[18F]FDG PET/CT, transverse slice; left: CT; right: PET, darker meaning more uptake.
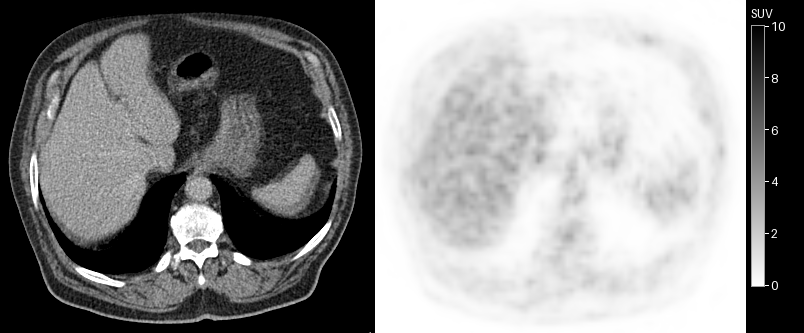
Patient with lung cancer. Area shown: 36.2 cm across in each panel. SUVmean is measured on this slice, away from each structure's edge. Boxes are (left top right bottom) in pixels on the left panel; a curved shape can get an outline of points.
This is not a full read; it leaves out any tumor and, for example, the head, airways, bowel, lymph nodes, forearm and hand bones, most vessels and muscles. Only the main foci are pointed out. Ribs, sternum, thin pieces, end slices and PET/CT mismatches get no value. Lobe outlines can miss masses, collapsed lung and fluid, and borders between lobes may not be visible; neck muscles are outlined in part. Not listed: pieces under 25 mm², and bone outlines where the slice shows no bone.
Level of the lung bases and upper abdomen.
Liver, (41 35 180 239), SUVmean 2.4. Left lower lobe outline 212,178 229,186 242,203 251,204 256,212 273,221 303,224 327,204 331,204 331,210 317,233 294,250 271,257 250,256 239,250 228,233 221,194: SUVmean 0.2. Right lower lobe, outline 179,177 184,179 167,207 163,246 154,262 140,270 107,273 84,267 65,253 48,222 47,214 58,231 71,244 82,249 109,246 132,228 148,194, SUVmean 0.3. Spleen, (252 154 305 213), SUVmean 1.7. Stomach, (202 95 263 176) and (167 52 217 93), SUVmean 1.1. Aorta, (184 177 212 200), SUVmean 1.7. Inferior vena cava at (152 161 158 166). The left deep back muscles are at (207 260 268 296), SUVmean 1.2. Right deep back muscles (132 264 194 305): SUVmean 1.0. Vertebra, (172 209 221 243) and outline 213,244 217,249 217,254 205,257 200,268 189,257 187,259 179,257 175,268 173,265 175,255 181,253 182,247 187,251 200,254, SUVmean 1.8. The right ribs are at (30 152 37 202) and (155 253 170 271) and outline 75,266 97,272 110,280 123,283 121,285 112,285 111,283 90,279 79,273. The left ribs are at (329 106 340 136) and (295 220 331 257) and (233 253 251 264).